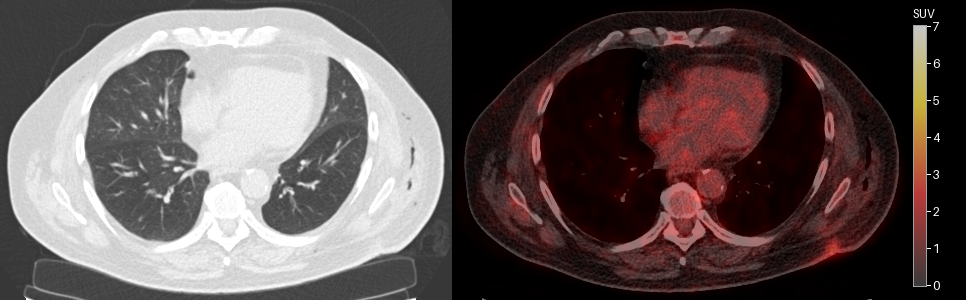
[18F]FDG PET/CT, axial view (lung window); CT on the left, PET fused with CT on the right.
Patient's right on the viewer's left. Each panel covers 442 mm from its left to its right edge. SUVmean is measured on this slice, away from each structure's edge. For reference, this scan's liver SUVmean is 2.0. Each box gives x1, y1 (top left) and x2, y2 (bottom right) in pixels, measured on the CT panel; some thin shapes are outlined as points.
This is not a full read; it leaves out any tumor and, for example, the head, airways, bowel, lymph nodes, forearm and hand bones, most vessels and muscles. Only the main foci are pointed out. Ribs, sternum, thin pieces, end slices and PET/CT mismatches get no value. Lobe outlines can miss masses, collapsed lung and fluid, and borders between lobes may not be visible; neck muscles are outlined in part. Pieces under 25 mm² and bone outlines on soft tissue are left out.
The slice passes through the chest.
The left lower lobe is at x1=262 y1=122 x2=367 y2=234, SUVmean 0.4, well below the liver. The right lower lobe is at x1=85 y1=139 x2=208 y2=242, SUVmean 0.4, well below the liver. The right middle lobe is at x1=85 y1=49 x2=193 y2=149, SUVmean 0.3, well below the liver. Left upper lobe, x1=303 y1=58 x2=367 y2=145, SUVmean 0.3, well below the liver. Myocardium outline 286,73 309,76 313,86 313,108 301,138 285,148 274,148 269,142 292,129 302,112 303,87 291,81 264,106 256,108 242,104: SUVmean 1.2, below the liver. Left atrium, x1=203 y1=126 x2=267 y2=163, SUVmean 1.4, below the liver. Right atrium, x1=180 y1=89 x2=224 y2=134, SUVmean 1.2, below the liver. The left ventricle is at x1=239 y1=82 x2=304 y2=141, SUVmean 1.5, below the liver. Right ventricle x1=216 y1=64 x2=287 y2=106: SUVmean 1.3, below the liver. Aorta, x1=240 y1=169 x2=268 y2=198 and x1=223 y1=113 x2=230 y2=121, SUVmean 1.5, below the liver. The left deep back muscles are at x1=234 y1=241 x2=284 y2=265, SUVmean 0.6. The right deep back muscles are at x1=174 y1=244 x2=222 y2=271, SUVmean 0.8. Left scapula at x1=370 y1=178 x2=393 y2=212. Right scapula at outline 55,183 63,189 72,209 81,215 84,223 57,199 53,191. The sternum is at x1=206 y1=31 x2=237 y2=46. The vertebrae (parts of three levels) are at x1=209 y1=184 x2=242 y2=201 and x1=237 y1=223 x2=247 y2=232 and x1=209 y1=224 x2=221 y2=234 and x1=208 y1=232 x2=248 y2=249 and x1=223 y1=256 x2=228 y2=263. Right ribs at x1=82 y1=84 x2=96 y2=114 and x1=77 y1=135 x2=84 y2=165 and x1=85 y1=181 x2=116 y2=234 and outline 206,213 210,220 209,226 196,241 180,248 177,246 159,249 176,243 190,234 200,225. Left ribs: x1=346 y1=61 x2=367 y2=89 and x1=370 y1=113 x2=376 y2=140 and x1=351 y1=159 x2=370 y2=203 and outline 249,212 258,223 273,233 286,238 313,238 301,245 267,241 247,223 246,216.